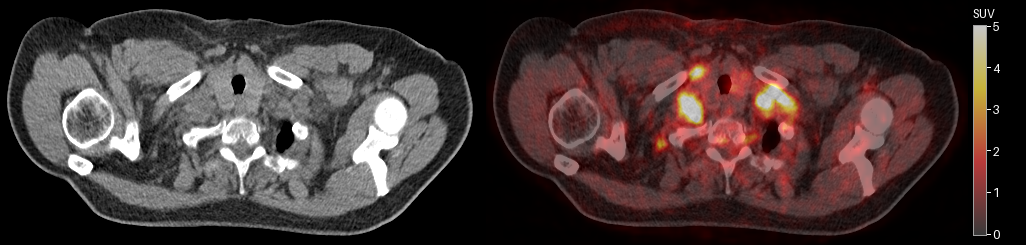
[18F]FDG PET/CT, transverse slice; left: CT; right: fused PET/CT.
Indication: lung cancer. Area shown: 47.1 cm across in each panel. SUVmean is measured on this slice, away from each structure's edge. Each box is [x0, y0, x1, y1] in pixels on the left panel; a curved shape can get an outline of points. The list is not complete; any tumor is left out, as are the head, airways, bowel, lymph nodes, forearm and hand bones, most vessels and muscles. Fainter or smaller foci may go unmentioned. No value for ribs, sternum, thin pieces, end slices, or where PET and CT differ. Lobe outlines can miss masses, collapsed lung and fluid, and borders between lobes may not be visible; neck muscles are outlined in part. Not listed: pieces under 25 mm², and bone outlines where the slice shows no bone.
Level of the thoracic inlet.
Anatomy and uptake:
- Upper lobe of the left lung: [278, 125, 291, 150]
- Left lobe of the thyroid: [236, 62, 262, 109]; mean SUV 1.6
- Right lobe of the thyroid: [214, 66, 235, 109]; mean SUV 0.9
- Left paraspinal muscles: [248, 164, 277, 192]; mean SUV 0.8
- Right paraspinal muscles: [206, 161, 236, 191]; mean SUV 0.8
- Left clavicle: [267, 66, 301, 88]
- Right clavicle: [167, 71, 202, 101]; mean SUV 0.5
- Left humerus: [373, 97, 407, 135]; mean SUV 0.6
- Right humerus: [62, 88, 114, 149]; mean SUV 0.5
- Left scapula: [352, 124, 398, 195]; mean SUV 0.9
- Right scapula: [105, 123, 140, 159] and [68, 154, 92, 175]; mean SUV 0.8
- Vertebrae (parts of two levels): [222, 120, 258, 143] and [253, 147, 264, 156] and outline 221,149 229,150 239,161 252,155 258,155 248,164 248,168 244,172 241,180 243,192 239,192 241,183 239,182 238,167 232,160 222,156 219,151 and [265, 157, 283, 171]; mean SUV 1.4
- Right rib: [183, 124, 222, 146]
- Left ribs: [292, 123, 307, 138] and [279, 157, 296, 167]
A focus of increased uptake lies in the lower neck or upper chest, left of the midline, next to the left clavicle, at [269, 84, 311, 119]; peak above the display maximum of SUV 5. A focus of increased uptake lies in the lower neck or upper chest, right of the midline, next to a right rib, at [191, 91, 217, 124]; peak above the display maximum of SUV 5. There is a focus of increased uptake in the lower neck or upper chest, right of the midline, next to the right lobe of the thyroid and the right clavicle (peak above the display maximum of SUV 5), at [203, 65, 219, 80]. Focal uptake in the lower neck or upper chest, right of the midline, at [171, 139, 178, 148]: SUV up to 3.5 here.